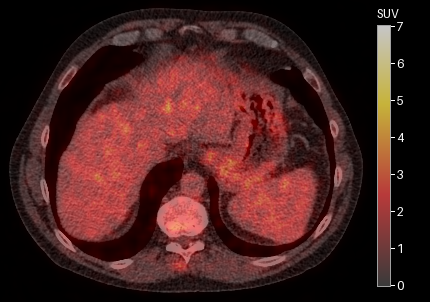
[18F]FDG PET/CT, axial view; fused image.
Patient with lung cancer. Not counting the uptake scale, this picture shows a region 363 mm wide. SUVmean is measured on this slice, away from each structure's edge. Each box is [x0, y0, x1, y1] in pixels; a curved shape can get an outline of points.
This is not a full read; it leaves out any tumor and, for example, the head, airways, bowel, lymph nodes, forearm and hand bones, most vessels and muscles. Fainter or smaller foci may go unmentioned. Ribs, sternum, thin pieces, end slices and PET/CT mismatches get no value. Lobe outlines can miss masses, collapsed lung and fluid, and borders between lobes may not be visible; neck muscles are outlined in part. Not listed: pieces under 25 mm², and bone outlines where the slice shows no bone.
Level of the lung bases and upper abdomen.
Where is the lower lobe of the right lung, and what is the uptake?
Outline 177,159 182,162 179,178 160,198 150,237 134,254 106,260 88,254 71,240 99,244 122,238 137,220 141,187 148,174 157,165 and outline 94,87 100,87 99,92 83,108 67,146 57,159 54,181 57,221 46,183 46,151 52,116 58,101; mean SUV 0.6.
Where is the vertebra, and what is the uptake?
At [158, 198, 207, 237] and [166, 244, 204, 261]; mean SUV 2.4.
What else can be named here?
Stomach with its contents: [215, 85, 288, 192]; mean SUV 1.8
Left ribs: [306, 73, 319, 90] and [329, 121, 337, 137] and [334, 167, 341, 186] and [314, 216, 330, 238] and [251, 256, 284, 266]
IVC: [141, 144, 165, 163]; mean SUV 1.8
Middle lobe of the right lung: [58, 47, 139, 100]; mean SUV 0.3
Right ribs: [58, 67, 76, 89] and [41, 127, 48, 147] and [41, 179, 48, 201] and [55, 230, 74, 250] and [111, 259, 133, 267]
Left paraspinal muscles: [192, 251, 250, 278]; mean SUV 0.9
Liver: [57, 64, 237, 240]; mean SUV 2.1
Right paraspinal muscles: [128, 255, 182, 278]; mean SUV 0.9
Upper lobe of the left lung: [272, 68, 305, 84]
Aorta: [180, 171, 205, 197]; mean SUV 1.5
Lower lobe of the left lung: outline 211,178 217,188 220,221 240,241 261,247 279,247 310,234 296,246 273,255 246,255 231,249 212,221 208,187 and outline 306,82 316,93 327,119 333,148 333,178 325,131 286,86 and [318, 193, 330, 221]; mean SUV 0.5
Spleen: [228, 168, 316, 243]; mean SUV 2.2